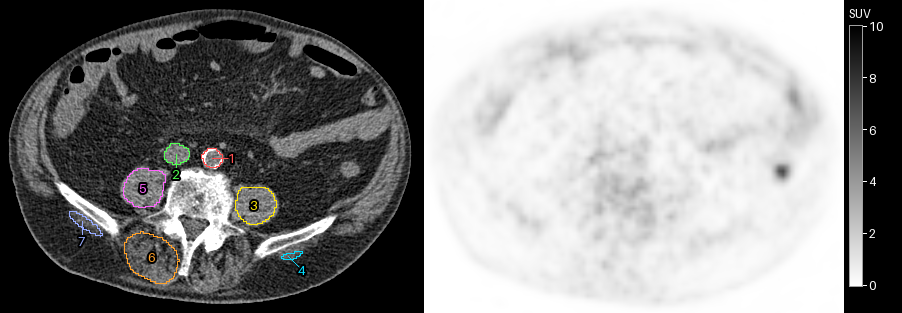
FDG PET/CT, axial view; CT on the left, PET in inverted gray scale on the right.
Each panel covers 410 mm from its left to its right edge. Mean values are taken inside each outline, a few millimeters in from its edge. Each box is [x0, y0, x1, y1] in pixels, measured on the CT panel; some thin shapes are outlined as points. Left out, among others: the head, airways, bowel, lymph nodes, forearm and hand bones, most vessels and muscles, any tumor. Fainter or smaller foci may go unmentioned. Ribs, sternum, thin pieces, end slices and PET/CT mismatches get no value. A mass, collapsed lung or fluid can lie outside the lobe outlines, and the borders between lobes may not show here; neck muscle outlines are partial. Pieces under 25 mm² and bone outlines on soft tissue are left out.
Level of the iliac crests.
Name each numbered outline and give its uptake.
1: aorta, mean SUV 1.9
2: IVC, mean SUV 2.2
3: left psoas muscle, mean SUV 1.2
4: left gluteus medius
5: right psoas muscle, mean SUV 0.9
6: right paraspinal muscles, mean SUV 0.7
7: right gluteus medius
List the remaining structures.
Left paraspinal muscles: [194, 253, 246, 290]; mean SUV 0.8
Left iliac bone: outline 331,214 336,214 336,218 323,232 281,247 262,258 255,256 255,250 264,240 302,230; mean SUV 1.2
Right iliac bone: outline 55,179 116,220 119,233 113,236 73,206 58,190; mean SUV 1.3
Vertebrae (parts of two levels): outline 183,171 222,176 225,190 231,197 226,219 242,230 237,235 226,236 216,249 209,236 204,238 194,248 185,275 180,273 183,244 178,231 174,229 166,233 144,219 163,209 172,182 and [206, 237, 214, 250]; mean SUV 2.1
There is also increased uptake at [352, 165, 363, 177] (SUV up to 7.0 here), outside the named organs.